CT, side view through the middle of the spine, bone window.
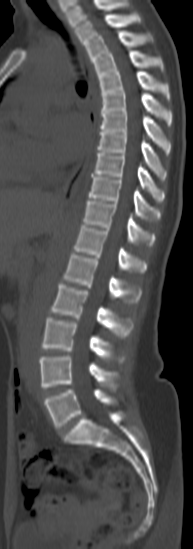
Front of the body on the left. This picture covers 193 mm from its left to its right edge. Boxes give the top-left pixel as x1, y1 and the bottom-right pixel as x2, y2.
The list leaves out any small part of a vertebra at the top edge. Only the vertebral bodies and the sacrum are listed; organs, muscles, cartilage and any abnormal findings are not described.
The vertebral bodies shown are:
C7: x1=60 y1=0 x2=68 y2=8 (only partly shown)
T1: x1=68 y1=8 x2=82 y2=24
T2: x1=77 y1=24 x2=94 y2=41
T3: x1=86 y1=39 x2=106 y2=57
T4: x1=95 y1=57 x2=115 y2=74
T5: x1=99 y1=75 x2=121 y2=92
T6: x1=102 y1=93 x2=124 y2=110
T7: x1=102 y1=114 x2=126 y2=131
T8: x1=99 y1=132 x2=126 y2=152
T9: x1=96 y1=156 x2=124 y2=176
T10: x1=92 y1=177 x2=119 y2=200
T11: x1=85 y1=203 x2=115 y2=227
T12: x1=76 y1=228 x2=106 y2=254
L1: x1=66 y1=255 x2=95 y2=284
L2: x1=53 y1=285 x2=85 y2=314
L3: x1=44 y1=319 x2=75 y2=350
L4: x1=41 y1=357 x2=71 y2=386
L5: x1=47 y1=391 x2=79 y2=424
Sacrum and coccyx: x1=63 y1=411 x2=157 y2=539